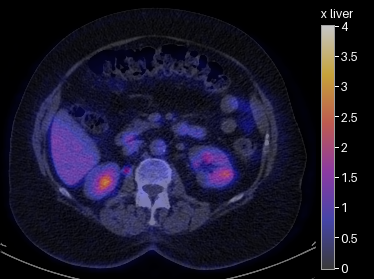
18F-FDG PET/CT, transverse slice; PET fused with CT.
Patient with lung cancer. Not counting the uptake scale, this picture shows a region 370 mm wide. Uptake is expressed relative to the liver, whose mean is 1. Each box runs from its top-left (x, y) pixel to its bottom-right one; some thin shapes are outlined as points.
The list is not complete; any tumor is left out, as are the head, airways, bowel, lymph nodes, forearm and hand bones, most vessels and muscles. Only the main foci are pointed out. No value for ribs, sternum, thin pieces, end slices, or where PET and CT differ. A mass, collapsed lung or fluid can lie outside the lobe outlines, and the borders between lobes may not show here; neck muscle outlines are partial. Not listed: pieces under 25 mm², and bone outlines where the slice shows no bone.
Abdomen.
Left kidney, (189, 145) to (233, 187), mean uptake 1.2 times the liver's. Right kidney (84, 161) to (120, 199): mean uptake 1.2 times the liver's. Liver, (50, 109) to (99, 184), mean uptake on this slice 1.0 times the whole liver's mean. The pancreas is at (131, 119) to (157, 131). The aorta is at (149, 140) to (166, 154), mean uptake 0.7 times the liver's. Inferior vena cava: (122, 140) to (140, 154). Left deep back muscles, (159, 201) to (205, 232), mean uptake 0.3 times the liver's. Right deep back muscles (102, 203) to (146, 233): mean uptake 0.3 times the liver's. Left psoas: (174, 174) to (182, 191). The right psoas is at (124, 170) to (133, 190). Vertebrae (parts of two levels), (134, 159) to (170, 208) and (141, 197) to (150, 206) and (149, 199) to (162, 224), mean uptake 0.8 times the liver's. The right rib is at (60, 188) to (69, 196). The left rib is at (230, 194) to (242, 202).
On PET there is increased uptake at (100, 176) to (110, 188), in or next to the right kidney (peak uptake 2.8 times the liver's mean).